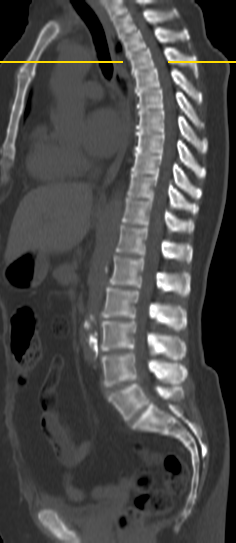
The yellow line on this side view shows where the following axial slice lies.
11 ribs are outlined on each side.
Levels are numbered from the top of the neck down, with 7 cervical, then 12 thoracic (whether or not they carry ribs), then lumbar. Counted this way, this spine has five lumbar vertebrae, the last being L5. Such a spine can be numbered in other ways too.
The slice is at T4.
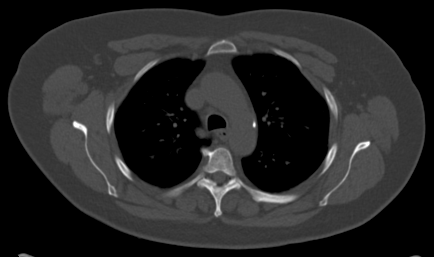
CT, axial slice, bone window.
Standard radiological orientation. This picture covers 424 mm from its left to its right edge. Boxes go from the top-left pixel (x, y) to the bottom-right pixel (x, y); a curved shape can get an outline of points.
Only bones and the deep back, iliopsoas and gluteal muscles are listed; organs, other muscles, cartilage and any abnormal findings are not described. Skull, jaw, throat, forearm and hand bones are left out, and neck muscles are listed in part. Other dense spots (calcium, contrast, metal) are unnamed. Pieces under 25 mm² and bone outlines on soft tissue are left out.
| Structure | Location |
|---|---|
| T4 vertebra | (204, 147) to (234, 174) and outline (200, 181) (216, 184) (218, 187) (224, 184) (226, 186) (239, 184) (239, 188) (230, 188) (220, 198) (219, 216) (215, 216) (217, 204) (214, 195) (205, 186) (198, 185) |
| part of T5 | (201, 178) to (214, 183) and (226, 180) to (234, 185) |
| left 2nd rib | (274, 49) to (300, 66) |
| left 3rd rib | (324, 87) to (337, 117) |
| left 4th rib | (320, 144) to (336, 174) |
| left 5th rib | outline (237, 177) (247, 187) (256, 191) (270, 195) (296, 195) (296, 197) (286, 202) (257, 200) (240, 184) |
| right 2nd rib | (133, 61) to (156, 80) |
| right 3rd rib | (106, 104) to (112, 133) |
| right 4th rib | (115, 157) to (132, 180) |
| right 5th rib | (171, 169) to (203, 195) |
| sternum | (208, 39) to (236, 54) |
| left scapula | outline (362, 141) (369, 141) (369, 145) (354, 155) (347, 176) (329, 195) (326, 203) (321, 205) (320, 202) (325, 195) (345, 175) (352, 152) (355, 146) |
| right scapula | outline (74, 121) (80, 122) (86, 127) (86, 144) (89, 155) (104, 173) (116, 195) (108, 192) (104, 177) (90, 161) (85, 150) (84, 135) (73, 127) |
| left deep back muscles | (223, 192) to (256, 214) |
| right deep back muscles | (178, 191) to (213, 214) |